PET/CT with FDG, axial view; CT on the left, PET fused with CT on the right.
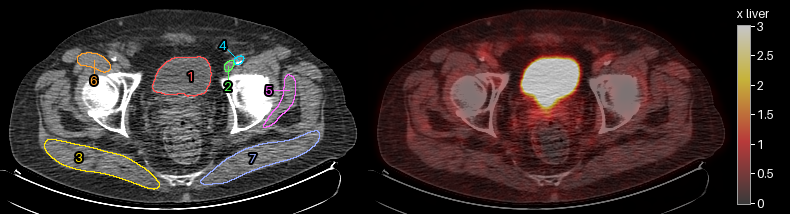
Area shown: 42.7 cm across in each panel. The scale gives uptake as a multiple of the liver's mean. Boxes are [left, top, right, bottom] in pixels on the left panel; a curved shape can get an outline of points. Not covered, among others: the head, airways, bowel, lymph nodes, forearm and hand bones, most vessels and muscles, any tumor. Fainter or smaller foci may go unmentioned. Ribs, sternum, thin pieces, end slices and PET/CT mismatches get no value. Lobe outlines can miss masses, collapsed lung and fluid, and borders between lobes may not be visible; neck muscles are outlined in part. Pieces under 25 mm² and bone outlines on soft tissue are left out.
Pelvic level.
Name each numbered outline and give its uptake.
1: urinary bladder, peak above 3 times the liver's mean, the top of the scale
2: left external iliac or femoral vein
3: right gluteus maximus, mean uptake 0.3 times the liver's
4: left external iliac or femoral artery
5: left gluteus minimus, mean uptake 0.4 times the liver's
6: right iliopsoas, mean uptake 0.4 times the liver's
7: left gluteus maximus, mean uptake 0.3 times the liver's
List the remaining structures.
Right external iliac or femoral artery: [109, 52, 118, 60]
Right external iliac or femoral vein: [118, 57, 129, 68]
Left gluteus medius: [277, 80, 317, 135]; mean uptake 0.3 times the liver's
Right gluteus medius: [40, 92, 73, 136]; mean uptake 0.5 times the liver's
Right gluteus minimus: outline 66,98 91,120 92,123 90,125 83,124 64,109
Left iliopsoas: [238, 51, 283, 73]; mean uptake 0.4 times the liver's
Left ilium and acetabulum: [222, 75, 271, 133]; mean uptake 0.3 times the liver's
Right ilium and acetabulum: [90, 73, 138, 136]; mean uptake 0.3 times the liver's
Coccyx or lowest sacrum: [159, 171, 203, 184]
Left femur: [242, 84, 267, 107]
Right femur: [82, 75, 118, 111]; mean uptake 0.2 times the liver's
On PET there is increased uptake at [153, 58, 210, 108], in or next to the urinary bladder (peak above 3 times the liver's mean, the top of the scale).